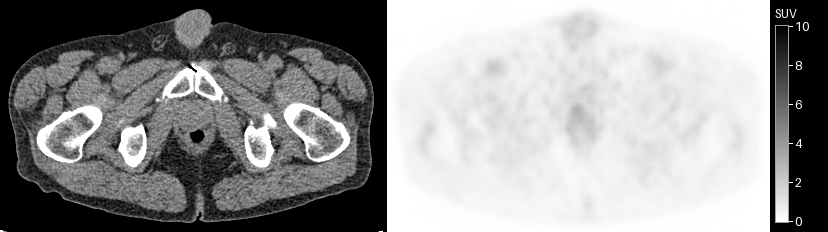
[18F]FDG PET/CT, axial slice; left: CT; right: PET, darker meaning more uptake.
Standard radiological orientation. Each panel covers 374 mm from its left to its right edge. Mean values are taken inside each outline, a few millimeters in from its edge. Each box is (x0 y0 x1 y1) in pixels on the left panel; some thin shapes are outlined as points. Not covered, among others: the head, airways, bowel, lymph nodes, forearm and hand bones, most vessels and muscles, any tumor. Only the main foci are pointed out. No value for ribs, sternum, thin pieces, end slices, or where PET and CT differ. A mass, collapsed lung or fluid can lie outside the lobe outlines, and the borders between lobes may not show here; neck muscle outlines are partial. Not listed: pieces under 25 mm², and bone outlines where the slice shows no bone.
Pelvis.
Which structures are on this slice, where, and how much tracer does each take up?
[{"structure": "left femoral artery", "location": "(273 57 280 66)"}, {"structure": "right femoral artery", "location": "(101 59 109 66)"}, {"structure": "left gluteus maximus", "location": "(216 162 349 209)", "uptake": "mean SUV 0.5"}, {"structure": "right gluteus maximus", "location": "(45 162 183 209)", "uptake": "mean SUV 0.5"}, {"structure": "left iliopsoas muscle", "location": "(281 67 315 98)", "uptake": "mean SUV 0.8"}, {"structure": "right iliopsoas muscle", "location": "(69 70 100 98)", "uptake": "mean SUV 0.9"}, {"structure": "left ischium", "location": "(244 125 272 167)", "uptake": "mean SUV 1.0"}, {"structure": "left pubis", "location": "(195 67 221 101)", "uptake": "mean SUV 1.3"}, {"structure": "right ischium", "location": "(119 125 146 166)", "uptake": "mean SUV 1.0"}, {"structure": "right pubis", "location": "(162 68 192 101)", "uptake": "mean SUV 1.1"}, {"structure": "left femur", "location": "(283 102 349 161)", "uptake": "mean SUV 0.7"}, {"structure": "right femur", "location": "(37 105 102 162)", "uptake": "mean SUV 0.7"}]